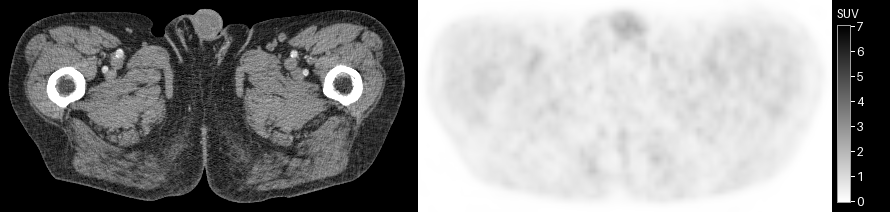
FDG PET/CT, axial view; left: CT; right: PET, darker meaning more uptake.
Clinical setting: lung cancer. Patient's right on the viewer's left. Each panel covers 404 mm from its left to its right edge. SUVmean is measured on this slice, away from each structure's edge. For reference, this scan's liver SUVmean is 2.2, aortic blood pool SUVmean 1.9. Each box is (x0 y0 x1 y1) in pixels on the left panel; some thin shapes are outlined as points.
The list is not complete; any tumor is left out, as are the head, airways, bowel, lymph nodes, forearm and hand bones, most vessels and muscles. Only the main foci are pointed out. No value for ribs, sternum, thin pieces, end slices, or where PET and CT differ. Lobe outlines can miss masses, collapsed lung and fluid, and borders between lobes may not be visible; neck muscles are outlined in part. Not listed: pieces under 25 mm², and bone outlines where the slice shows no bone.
Level of the upper thighs, below the pelvic bones.
Anatomy and uptake:
- Left gluteus maximus: (257 117 348 184); SUVmean 0.6
- Right gluteus maximus: (68 123 157 185); SUVmean 0.6
- Left femur: (323 65 362 105); SUVmean 0.9
- Right femur: (47 66 84 107); SUVmean 1.1